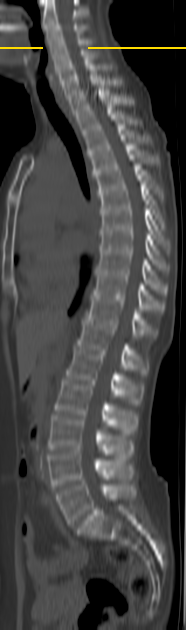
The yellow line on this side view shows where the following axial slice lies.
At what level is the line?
Level: C4.
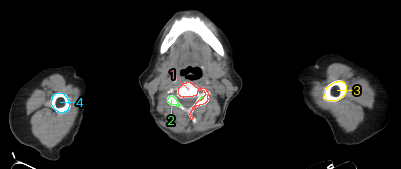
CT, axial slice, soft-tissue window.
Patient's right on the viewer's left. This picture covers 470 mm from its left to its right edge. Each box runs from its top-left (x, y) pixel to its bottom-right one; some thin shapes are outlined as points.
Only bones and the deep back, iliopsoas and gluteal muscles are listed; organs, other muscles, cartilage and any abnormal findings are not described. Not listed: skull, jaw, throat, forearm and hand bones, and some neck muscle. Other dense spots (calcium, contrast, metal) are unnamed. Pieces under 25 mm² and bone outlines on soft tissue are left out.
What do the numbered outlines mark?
1: C4
2: C5
3: left humerus
4: right humerus